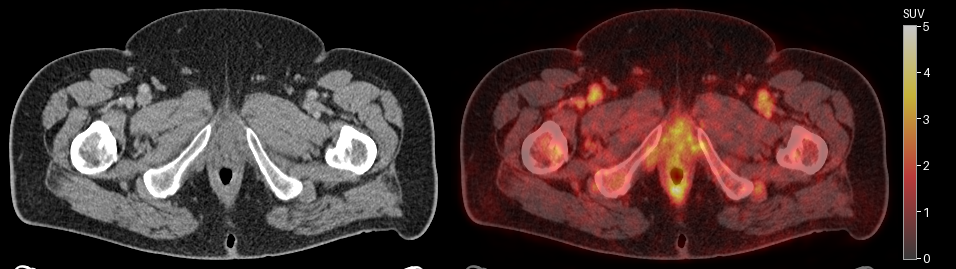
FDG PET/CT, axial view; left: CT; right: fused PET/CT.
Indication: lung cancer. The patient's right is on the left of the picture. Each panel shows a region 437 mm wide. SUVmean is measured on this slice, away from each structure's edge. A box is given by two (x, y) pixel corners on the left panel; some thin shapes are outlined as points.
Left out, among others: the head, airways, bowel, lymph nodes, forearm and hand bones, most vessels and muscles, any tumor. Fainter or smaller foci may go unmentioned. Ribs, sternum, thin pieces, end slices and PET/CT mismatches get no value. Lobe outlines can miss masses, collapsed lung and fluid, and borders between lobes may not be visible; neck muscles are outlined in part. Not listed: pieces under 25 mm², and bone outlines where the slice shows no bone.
Pelvic level.
[{"structure": "left gluteus maximus", "location": "(270, 182)-(394, 232)", "uptake": "mean SUV 0.7"}, {"structure": "right gluteus maximus", "location": "(57, 176)-(194, 235)", "uptake": "mean SUV 0.7"}, {"structure": "left iliopsoas muscle", "location": "(332, 124)-(339, 129)"}, {"structure": "right iliopsoas muscle", "location": "(104, 110)-(122, 129)", "uptake": "mean SUV 1.3"}, {"structure": "left ischiopubic ramus and ischium", "location": "outline (244, 127) (256, 135) (266, 157) (280, 172) (300, 182) (302, 187) (294, 197) (280, 198) (275, 194) (247, 143)", "uptake": "mean SUV 1.7"}, {"structure": "right ischiopubic ramus and ischium", "location": "outline (207, 125) (211, 127) (208, 140) (186, 165) (176, 191) (165, 197) (150, 194) (144, 183) (144, 173) (173, 162)", "uptake": "mean SUV 1.8"}, {"structure": "left femur", "location": "(326, 126)-(376, 174)", "uptake": "mean SUV 1.4"}, {"structure": "right femur", "location": "(70, 121)-(117, 174)", "uptake": "mean SUV 1.6"}]